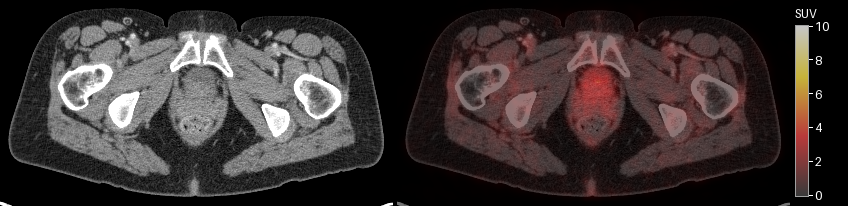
[18F]FDG PET/CT, transverse slice; CT on the left, PET fused with CT on the right.
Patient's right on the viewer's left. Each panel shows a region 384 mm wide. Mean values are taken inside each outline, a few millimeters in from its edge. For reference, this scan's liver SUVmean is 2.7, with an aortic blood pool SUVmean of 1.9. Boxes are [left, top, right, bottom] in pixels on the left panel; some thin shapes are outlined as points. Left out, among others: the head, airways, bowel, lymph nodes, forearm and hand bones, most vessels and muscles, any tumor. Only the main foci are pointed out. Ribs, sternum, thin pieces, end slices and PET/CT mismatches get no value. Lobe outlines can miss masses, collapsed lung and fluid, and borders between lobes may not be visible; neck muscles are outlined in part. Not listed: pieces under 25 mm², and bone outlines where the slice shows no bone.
Pelvic level.
Urinary bladder, [185, 69, 214, 95], peak SUV 4.1 in this picture. Left gluteus maximus outline 341,115 348,120 351,134 348,141 331,150 289,164 244,171 238,175 230,175 227,171 227,165 249,149 297,139 326,128: SUVmean 0.6. The right gluteus maximus is at outline 53,109 101,134 137,143 155,155 166,170 161,173 129,170 64,144 55,138 50,128, SUVmean 0.6. Left iliopsoas at [286, 59, 305, 74]. The right iliopsoas is at [93, 40, 121, 59], SUVmean 0.9. Left pubic bone [204, 35, 232, 76]: SUVmean 1.0. Left ischium [262, 103, 289, 136]: SUVmean 1.0. Right ischium [108, 92, 138, 127]: SUVmean 1.0. The right pubic bone is at [170, 34, 200, 71], SUVmean 1.3. Left femur [294, 74, 340, 118]: SUVmean 0.5. Right femur [58, 63, 112, 109]: SUVmean 0.5.